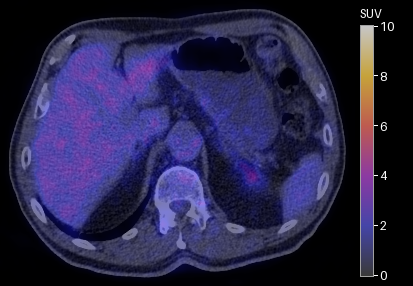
[18F]FDG PET/CT, transverse slice; fused image.
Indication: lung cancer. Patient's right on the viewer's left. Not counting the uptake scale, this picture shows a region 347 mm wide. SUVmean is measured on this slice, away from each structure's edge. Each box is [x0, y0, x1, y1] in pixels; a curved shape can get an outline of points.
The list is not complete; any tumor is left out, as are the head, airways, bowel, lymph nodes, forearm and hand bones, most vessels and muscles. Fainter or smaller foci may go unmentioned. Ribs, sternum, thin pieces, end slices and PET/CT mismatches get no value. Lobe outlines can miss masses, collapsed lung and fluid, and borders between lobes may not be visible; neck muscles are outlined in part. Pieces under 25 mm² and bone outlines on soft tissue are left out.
Lower chest and upper abdomen.
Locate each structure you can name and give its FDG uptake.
The right adrenal gland is at [132, 142, 146, 166]. The liver is at [32, 39, 172, 226], SUVmean 2.4. The right lower lobe is at outline 142,204 143,208 132,225 121,234 109,238 82,237 81,235 101,235 112,232 126,223 141,208. The spleen is at [279, 153, 320, 218], SUVmean 1.9. Stomach, [158, 36, 277, 154], SUVmean 1.0. The aorta is at [169, 129, 200, 160], SUVmean 2.1. The inferior vena cava is at [138, 126, 160, 141]. Portal and splenic vein: [129, 107, 137, 115]. Left deep back muscles, [189, 223, 257, 255], SUVmean 0.9. Right deep back muscles [110, 226, 175, 260]: SUVmean 0.8. The vertebrae (parts of two levels) are at [155, 166, 211, 232] and [167, 219, 174, 225] and [176, 238, 185, 248], SUVmean 1.9. The right ribs are at [35, 96, 48, 117] and [22, 146, 29, 166] and [32, 199, 44, 222] and [122, 229, 135, 238] and [72, 239, 94, 248]. Left ribs: [316, 84, 325, 98] and [324, 124, 331, 143] and [318, 172, 328, 198] and [279, 219, 297, 232] and [225, 223, 245, 232].